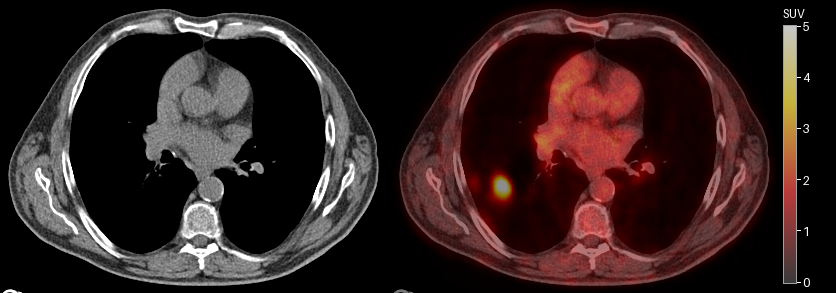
FDG PET/CT, transverse slice; CT on the left, PET fused with CT on the right.
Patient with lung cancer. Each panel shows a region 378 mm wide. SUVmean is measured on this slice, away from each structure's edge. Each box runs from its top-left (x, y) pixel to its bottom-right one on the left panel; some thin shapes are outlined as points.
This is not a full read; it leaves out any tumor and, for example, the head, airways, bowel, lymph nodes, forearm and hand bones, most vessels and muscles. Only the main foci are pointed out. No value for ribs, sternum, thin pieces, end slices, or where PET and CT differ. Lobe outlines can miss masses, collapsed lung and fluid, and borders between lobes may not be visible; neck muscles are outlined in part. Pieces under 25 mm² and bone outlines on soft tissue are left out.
The slice passes through the chest.
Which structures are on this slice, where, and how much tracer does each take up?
Outlined structures:
- Left lower lobe: (217, 126) to (324, 252); SUVmean 0.5
- Right lower lobe: (78, 154) to (196, 252); SUVmean 0.5
- Right middle lobe: (83, 62) to (167, 159) and (158, 36) to (173, 50); SUVmean 0.3
- Left upper lobe: (206, 39) to (322, 155); SUVmean 0.3
- Right upper lobe: outline (180, 34) (193, 34) (201, 40) (201, 45) (182, 53) (168, 65) (154, 61) (150, 67) (132, 73) (122, 81) (85, 94) (82, 109) (91, 132) (119, 159) (77, 182) (71, 162) (72, 119) (92, 66) (111, 46) (126, 37) (162, 36) (157, 37) (162, 50) (170, 51) (174, 48) (171, 36); SUVmean 0.3
- Left atrium: (183, 130) to (219, 158); SUVmean 1.7
- Right atrium: (157, 65) to (188, 109); SUVmean 2.2
- Aorta: (182, 86) to (214, 115) and (198, 176) to (224, 201); SUVmean 1.7
- Junction of the right ventricular outflow tract and the main pulmonary artery: (214, 66) to (248, 113); SUVmean 1.5
- Pulmonary artery: (148, 139) to (165, 155) and (255, 165) to (262, 170)
- Left deep back muscles: (208, 254) to (245, 272); SUVmean 0.9
- Right deep back muscles: (155, 254) to (196, 272); SUVmean 1.0
- Left scapula: (324, 165) to (354, 214)
- Right scapula: outline (38, 169) (49, 181) (48, 191) (52, 206) (74, 225) (77, 232) (52, 210) (47, 193) (36, 180) (35, 172)
- Sternum: (175, 18) to (216, 36)
- Vertebrae (parts of two levels): (183, 203) to (217, 238) and (180, 247) to (217, 258) and (198, 259) to (204, 267); SUVmean 1.5
- Right ribs: outline (105, 43) (105, 47) (99, 51) (99, 55) (88, 69) (73, 110) (69, 113) (72, 91) (81, 71) and (63, 153) to (74, 193) and outline (81, 213) (85, 214) (104, 234) (114, 250) (124, 256) (114, 255) (101, 246) (89, 232) (81, 218)
- Left ribs: outline (280, 31) (310, 60) (318, 71) (321, 82) (317, 82) (305, 62) (286, 44) (286, 39) (282, 35) (278, 35) and (326, 116) to (333, 147) and (312, 170) to (328, 210) and (217, 233) to (220, 244) and (225, 248) to (255, 260)
There is a focus of increased uptake in the right lung field, in or next to the right lower lobe (peak above SUV 5, the top of the scale), at (104, 178) to (118, 195).